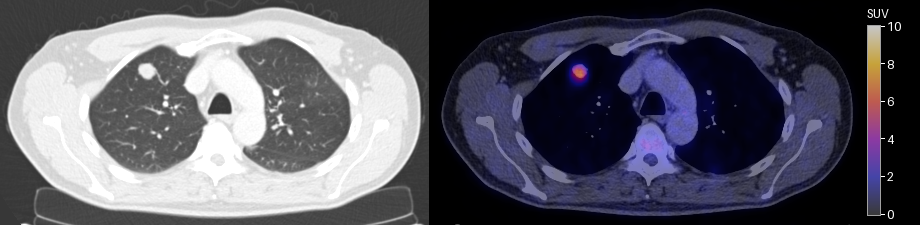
[18F]FDG PET/CT, axial view (lung window); left: CT; right: fused PET/CT.
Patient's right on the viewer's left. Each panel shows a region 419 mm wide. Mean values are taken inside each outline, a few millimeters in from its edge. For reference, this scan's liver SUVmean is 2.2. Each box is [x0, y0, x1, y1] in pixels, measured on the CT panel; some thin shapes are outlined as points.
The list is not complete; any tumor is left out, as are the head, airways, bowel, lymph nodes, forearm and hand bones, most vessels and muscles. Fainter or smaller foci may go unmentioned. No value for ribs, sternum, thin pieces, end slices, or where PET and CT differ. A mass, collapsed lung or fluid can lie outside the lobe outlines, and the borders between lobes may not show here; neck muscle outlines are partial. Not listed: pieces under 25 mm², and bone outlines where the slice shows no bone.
The slice passes through the chest.
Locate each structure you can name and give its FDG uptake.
Structures:
Left lower lobe: [245, 146, 318, 172]; SUVmean 0.6, well below the liver
Left upper lobe: [238, 38, 349, 162]; SUVmean 0.4, well below the liver
Right upper lobe: [88, 46, 206, 172]; SUVmean 0.4, well below the liver
Aorta: [211, 60, 264, 143]; SUVmean 1.6, below the liver
Left deep back muscles: [219, 175, 260, 197]; SUVmean 0.8
Right deep back muscles: [175, 173, 210, 197]; SUVmean 0.8
Left scapula: outline 378,120 386,120 388,126 373,137 365,155 347,172 339,186 337,196 330,197 348,168 367,148 374,124
Right scapula: outline 50,116 59,119 64,142 71,153 112,198 91,190 92,180 88,173 66,150 58,130 44,122 44,118
Sternum: [193, 29, 248, 51]
Vertebra: [187, 126, 246, 183]; SUVmean 1.9
Right ribs: [107, 53, 135, 79] and [81, 95, 87, 120] and [84, 133, 98, 156] and [190, 144, 201, 159] and [110, 167, 140, 182]
Left ribs: [288, 36, 312, 52] and [347, 80, 357, 103] and [348, 115, 360, 140] and [236, 147, 240, 158] and [315, 157, 340, 176]
Focal uptake in the right lung field, in or next to the right upper lobe, at [138, 65, 153, 81]: peak SUV 6.7 in this picture.